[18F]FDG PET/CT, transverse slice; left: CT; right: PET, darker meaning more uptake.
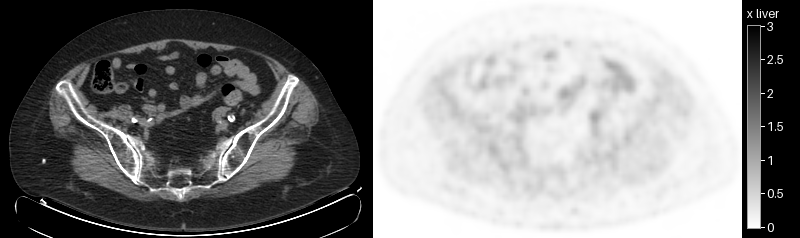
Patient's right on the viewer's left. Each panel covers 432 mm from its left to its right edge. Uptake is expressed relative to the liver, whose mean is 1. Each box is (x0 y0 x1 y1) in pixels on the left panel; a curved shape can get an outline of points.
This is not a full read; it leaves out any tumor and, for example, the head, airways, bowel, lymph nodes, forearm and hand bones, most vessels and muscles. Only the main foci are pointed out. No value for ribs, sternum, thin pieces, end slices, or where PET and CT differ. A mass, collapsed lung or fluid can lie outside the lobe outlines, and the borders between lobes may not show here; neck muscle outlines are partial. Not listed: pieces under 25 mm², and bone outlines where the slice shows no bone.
Pelvic level.
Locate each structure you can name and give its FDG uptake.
Left iliac artery at (227 113 234 121). Right iliac artery: (132 116 138 122). Left iliac vein: (217 120 227 129). The right iliac vein is at (139 118 147 126). Left deep back muscles at (191 190 201 196). Right deep back muscles: (156 190 174 198). The left gluteus maximus is at outline 285,149 291,151 292,159 281,175 233,194 218,193 220,187, mean uptake 0.4 times the liver's. Right gluteus maximus outline 77,147 84,147 92,152 116,173 136,185 145,197 137,199 125,195 83,175 73,162 73,151: mean uptake 0.4 times the liver's. Left gluteus medius, outline 304,93 313,101 314,119 303,137 249,162 254,150 290,120, mean uptake 0.3 times the liver's. Right gluteus medius, outline 53,108 59,108 73,124 102,143 112,161 106,160 80,139 58,135 50,116, mean uptake 0.3 times the liver's. The left gluteus minimus is at outline 296,89 298,91 297,97 286,120 269,135 262,138 263,133 280,119. Right gluteus minimus at (71 114 81 124). Left iliopsoas: outline 280,82 283,82 283,88 270,112 261,120 248,125 247,123 271,97. Right iliopsoas (81 98 132 123): mean uptake 0.4 times the liver's. Left ilium outline 291,75 298,81 282,115 257,138 243,165 229,178 222,180 222,159 233,138 263,120 272,111: mean uptake 0.5 times the liver's. The right ilium is at outline 62,81 69,82 78,103 88,115 127,136 127,141 138,159 135,182 117,164 106,138 77,118 67,101 58,93 56,86, mean uptake 0.6 times the liver's. Sacrum outline 130,138 141,143 142,161 148,164 153,175 166,179 169,172 188,171 195,185 206,169 206,160 219,147 225,148 220,163 221,180 209,187 193,187 180,198 164,188 151,191 137,180 139,155: mean uptake 0.4 times the liver's.